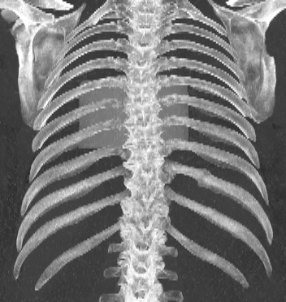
CT, coronal projection of the back half of the rib cage (maximum intensity).
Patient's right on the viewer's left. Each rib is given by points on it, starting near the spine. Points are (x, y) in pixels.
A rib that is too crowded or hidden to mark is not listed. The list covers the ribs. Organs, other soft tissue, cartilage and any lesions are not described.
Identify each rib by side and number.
Right 1st rib: (119, 5) (96, 11)
Left 1st rib: (177, 3) (197, 10)
Right 2nd rib: (117, 14) (73, 32)
Left 2nd rib: (176, 13) (216, 26)
Right 3rd rib: (116, 26) (95, 28) (72, 42)
Left 3rd rib: (174, 27) (195, 29) (215, 37)
Right 4th rib: (114, 43) (93, 46) (71, 57)
Left 4th rib: (172, 42) (193, 46) (213, 52)
Right 5th rib: (112, 61) (91, 63) (70, 74)
Left 5th rib: (171, 62) (191, 63) (212, 70)
Right 6th rib: (112, 81) (91, 85) (71, 94)
Left 6th rib: (170, 80) (191, 82) (212, 87)
Right 7th rib: (113, 101) (92, 106) (72, 116)
Left 7th rib: (171, 98) (192, 101) (213, 109)
Right 8th rib: (114, 122) (93, 128) (73, 140)
Left 8th rib: (172, 118) (193, 123) (214, 132)
Right 9th rib: (115, 148) (95, 154) (75, 166)
Left 9th rib: (173, 142) (195, 147) (216, 156)
Right 10th rib: (117, 171) (96, 179) (75, 191)
Left 10th rib: (175, 167) (196, 175) (217, 185)
Right 11th rib: (117, 197) (96, 207) (74, 217)
Left 11th rib: (175, 196) (196, 207) (216, 217)
Right 12th rib: (114, 227) (92, 242) (70, 254)
Left 12th rib: (173, 230) (192, 246) (211, 258)